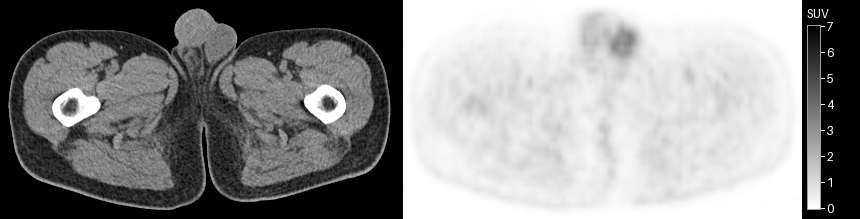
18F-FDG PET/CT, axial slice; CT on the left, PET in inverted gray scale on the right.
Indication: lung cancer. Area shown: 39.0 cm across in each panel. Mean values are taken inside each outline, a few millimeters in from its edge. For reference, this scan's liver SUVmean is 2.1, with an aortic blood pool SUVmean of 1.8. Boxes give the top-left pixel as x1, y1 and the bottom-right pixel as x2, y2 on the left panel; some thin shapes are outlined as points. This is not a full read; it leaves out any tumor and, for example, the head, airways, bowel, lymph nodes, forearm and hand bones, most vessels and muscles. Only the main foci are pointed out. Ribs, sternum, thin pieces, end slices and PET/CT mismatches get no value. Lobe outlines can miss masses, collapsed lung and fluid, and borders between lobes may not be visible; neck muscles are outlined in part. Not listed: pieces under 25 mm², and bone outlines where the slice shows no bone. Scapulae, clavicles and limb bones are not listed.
Level of the upper thighs, below the pelvic bones.
The left gluteus maximus is at x1=246 y1=132 x2=339 y2=182, SUVmean 0.8. Right gluteus maximus, x1=65 y1=140 x2=168 y2=186, SUVmean 0.8.